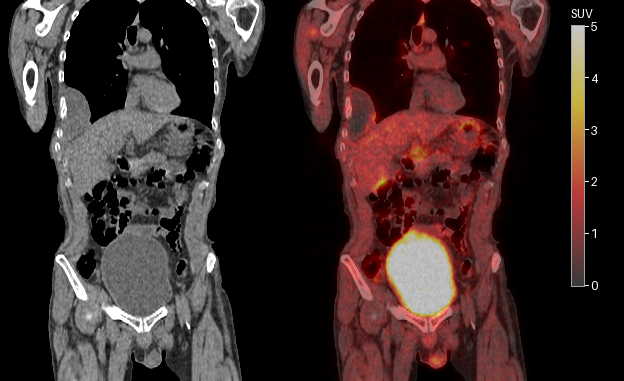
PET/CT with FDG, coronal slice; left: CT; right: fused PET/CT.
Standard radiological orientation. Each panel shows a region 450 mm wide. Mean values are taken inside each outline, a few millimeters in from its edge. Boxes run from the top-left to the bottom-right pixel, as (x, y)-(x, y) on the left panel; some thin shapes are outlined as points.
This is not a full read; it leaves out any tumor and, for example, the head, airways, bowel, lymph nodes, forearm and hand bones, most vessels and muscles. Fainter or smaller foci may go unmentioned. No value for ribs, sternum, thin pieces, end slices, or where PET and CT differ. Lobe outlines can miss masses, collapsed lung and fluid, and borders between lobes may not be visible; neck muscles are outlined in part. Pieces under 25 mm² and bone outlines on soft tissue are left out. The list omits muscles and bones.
The plane lies in the middle of the trunk.
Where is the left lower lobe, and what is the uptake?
At (173, 103)-(211, 127); SUVmean 0.3, well below the liver.
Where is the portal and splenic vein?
At (110, 148)-(118, 155).
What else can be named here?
Inferior vena cava: (124, 99)-(136, 112); SUVmean 1.0, below the liver
Right upper lobe: (64, 0)-(137, 83); SUVmean 0.3, well below the liver
Aorta: (137, 30)-(150, 40); SUVmean 1.3, similar to the liver
Myocardium: outline (160, 81) (168, 81) (175, 84) (181, 94) (181, 106) (175, 112) (156, 112) (145, 104) (146, 98) (151, 105) (161, 109) (169, 109) (175, 106) (177, 102) (175, 92) (168, 85) (159, 83)
Right lower lobe: (91, 111)-(106, 123)
Stomach: (165, 118)-(193, 155); SUVmean 1.4, similar to the liver
Liver: (64, 111)-(174, 194); SUVmean 1.5
Pancreas: (131, 152)-(164, 175); SUVmean 1.3, similar to the liver
Left external iliac or femoral artery: (182, 293)-(189, 320)
Left atrium: (135, 75)-(157, 97)
Left external iliac or femoral vein: (176, 295)-(183, 318)
Right external iliac or femoral vein: (101, 291)-(106, 303)
Left upper lobe: (139, 0)-(214, 108); SUVmean 0.2, well below the liver
Pulmonary artery: (127, 49)-(159, 67); SUVmean 1.2, below the liver
Urinary bladder: (101, 233)-(168, 314); peak above SUV 5, the top of the scale
Right external iliac artery: (102, 282)-(107, 286)
Right atrium: (125, 84)-(139, 104); SUVmean 0.9, below the liver
Left ventricle: (147, 83)-(176, 108); SUVmean 1.0, below the liver
Right middle lobe: (68, 73)-(126, 113); SUVmean 0.4, well below the liver
A focus of increased uptake lies in the chest, near the midline, next to the left upper lobe and the right upper lobe, at (135, 19)-(137, 22); peak SUV 2.7 in this picture.